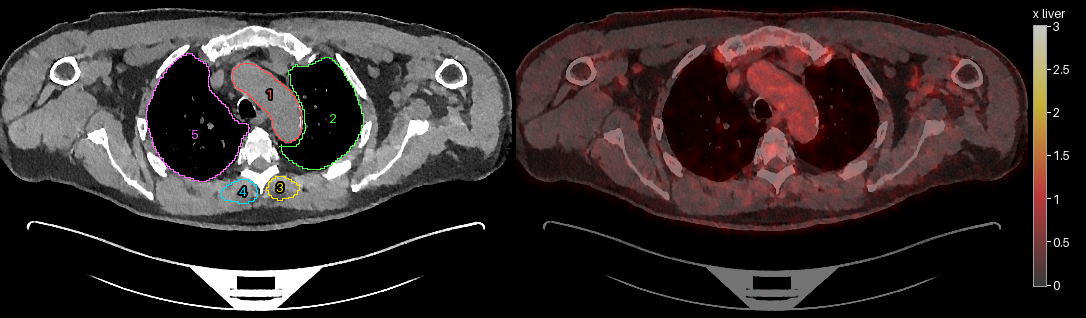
FDG PET/CT, transverse slice; CT on the left, PET fused with CT on the right.
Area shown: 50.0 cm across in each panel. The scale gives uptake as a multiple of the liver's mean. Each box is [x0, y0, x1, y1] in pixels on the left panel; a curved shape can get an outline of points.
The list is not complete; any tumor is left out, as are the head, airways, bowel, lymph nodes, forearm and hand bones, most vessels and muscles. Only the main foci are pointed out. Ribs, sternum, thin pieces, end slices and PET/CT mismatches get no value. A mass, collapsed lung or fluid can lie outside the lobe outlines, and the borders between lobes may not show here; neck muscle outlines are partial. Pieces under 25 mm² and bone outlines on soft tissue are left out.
Thoracic level.
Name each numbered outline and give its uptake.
1: aorta, mean uptake 0.8 times the liver's
2: left upper lobe, mean uptake 0.2 times the liver's
3: left deep back muscles, mean uptake 0.4 times the liver's
4: right deep back muscles, mean uptake 0.4 times the liver's
5: right upper lobe, mean uptake 0.2 times the liver's
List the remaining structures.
Left humerus: [436, 58, 467, 88]; mean uptake 0.2 times the liver's
Right humerus: [49, 57, 80, 85]; mean uptake 0.3 times the liver's
Left scapula: outline 411,121 427,123 427,131 413,135 400,157 387,171 355,191 355,184 378,175 399,154
Right scapula: outline 100,129 105,130 109,154 115,165 127,178 151,193 151,198 130,186 113,165 106,149 90,140 89,133
Sternum: [225, 26, 286, 51]
Vertebra: [244, 133, 271, 163] and outline 272,167 275,167 277,172 264,184 261,194 261,190 255,182 242,175 244,170 249,170 255,175 263,175; mean uptake 0.7 times the liver's
Right ribs: [201, 35, 228, 60] and [157, 45, 188, 77] and [138, 118, 146, 138] and [239, 150, 243, 161] and [147, 153, 165, 175]
Left ribs: [282, 34, 314, 63] and outline 335,53 347,62 357,80 364,87 365,97 361,97 349,81 and [360, 121, 370, 146] and [324, 161, 350, 178]